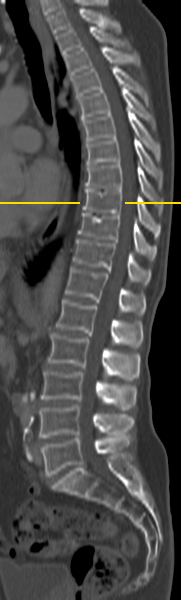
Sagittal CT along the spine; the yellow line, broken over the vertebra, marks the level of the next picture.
Level: T9.
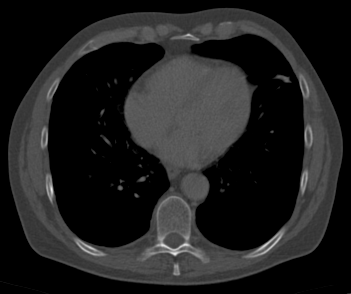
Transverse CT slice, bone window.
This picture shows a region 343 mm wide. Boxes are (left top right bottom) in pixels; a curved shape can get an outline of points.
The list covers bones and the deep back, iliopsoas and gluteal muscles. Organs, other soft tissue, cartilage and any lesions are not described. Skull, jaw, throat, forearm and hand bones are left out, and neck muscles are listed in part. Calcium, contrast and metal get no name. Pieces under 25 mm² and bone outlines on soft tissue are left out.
[{"structure": "part of T8", "location": "(173 264 178 275)"}, {"structure": "T9 vertebra", "location": "outline 169,196 177,196 188,205 191,211 188,241 193,247 205,251 209,258 205,263 185,250 175,255 159,252 138,260 142,251 158,241 156,211"}, {"structure": "left 6th rib", "location": "(299 74 308 98)"}, {"structure": "left 7th rib", "location": "(304 125 312 149)"}, {"structure": "left 8th rib", "location": "(301 170 306 195)"}, {"structure": "left 9th rib", "location": "(242 228 283 257)"}, {"structure": "right 5th rib", "location": "(79 41 95 53)"}, {"structure": "right 6th rib", "location": "(47 79 58 100)"}, {"structure": "right 7th rib", "location": "(41 127 46 149)"}, {"structure": "right 8th rib", "location": "(45 174 52 204)"}, {"structure": "right 9th rib", "location": "(75 239 106 255)"}, {"structure": "sternum", "location": "(176 34 197 39)"}, {"structure": "left deep back muscles", "location": "(181 256 232 274)"}, {"structure": "right deep back muscles", "location": "(119 255 171 272)"}]